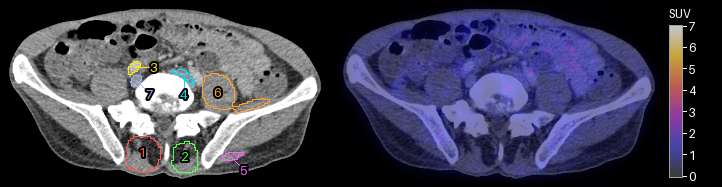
[18F]FDG PET/CT, axial view; left: CT; right: fused PET/CT.
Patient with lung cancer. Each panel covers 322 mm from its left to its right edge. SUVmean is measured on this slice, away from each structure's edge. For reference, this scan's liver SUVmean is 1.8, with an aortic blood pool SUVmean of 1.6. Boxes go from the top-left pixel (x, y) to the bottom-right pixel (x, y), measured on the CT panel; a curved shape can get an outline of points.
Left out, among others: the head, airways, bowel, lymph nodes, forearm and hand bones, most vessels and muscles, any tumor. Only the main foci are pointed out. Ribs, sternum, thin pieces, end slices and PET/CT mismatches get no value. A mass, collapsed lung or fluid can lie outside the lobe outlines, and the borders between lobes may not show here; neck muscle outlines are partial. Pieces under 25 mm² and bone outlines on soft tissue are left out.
The slice passes through the pelvis.
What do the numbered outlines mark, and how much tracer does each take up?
1: right paraspinal muscles, mean SUV 0.5
2: left paraspinal muscles, mean SUV 0.6
3: right iliac artery
4: left iliac vein
5: left gluteus maximus
6: left iliopsoas muscle, mean SUV 0.9
7: right iliac vein
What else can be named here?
Left iliac artery: (190, 67) to (203, 85)
Right gluteus maximus: (93, 147) to (103, 155)
Left gluteus medius: (230, 103) to (304, 149); mean SUV 0.8
Right gluteus medius: outline (28, 89) (81, 116) (97, 133) (100, 145) (91, 145) (65, 128) (31, 97); mean SUV 0.7
Right iliopsoas muscle: (56, 67) to (126, 103); mean SUV 0.8
Left iliac bone: outline (308, 76) (315, 79) (317, 87) (312, 97) (253, 118) (235, 132) (210, 166) (205, 168) (202, 165) (202, 152) (230, 113) (237, 115) (278, 103) (291, 95); mean SUV 1.2
Right iliac bone: outline (19, 53) (26, 56) (41, 82) (54, 93) (74, 103) (100, 106) (123, 147) (120, 163) (116, 163) (104, 148) (98, 133) (81, 112) (14, 78) (13, 63); mean SUV 1.1
Sacrum: (108, 101) to (150, 128) and (176, 110) to (218, 129) and (139, 98) to (150, 108); mean SUV 1.1
Vertebra: (139, 73) to (192, 105) and (138, 124) to (152, 135) and (176, 124) to (195, 135) and (164, 146) to (169, 159); mean SUV 1.2